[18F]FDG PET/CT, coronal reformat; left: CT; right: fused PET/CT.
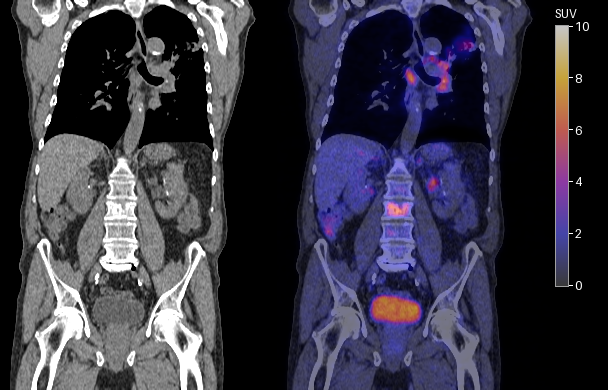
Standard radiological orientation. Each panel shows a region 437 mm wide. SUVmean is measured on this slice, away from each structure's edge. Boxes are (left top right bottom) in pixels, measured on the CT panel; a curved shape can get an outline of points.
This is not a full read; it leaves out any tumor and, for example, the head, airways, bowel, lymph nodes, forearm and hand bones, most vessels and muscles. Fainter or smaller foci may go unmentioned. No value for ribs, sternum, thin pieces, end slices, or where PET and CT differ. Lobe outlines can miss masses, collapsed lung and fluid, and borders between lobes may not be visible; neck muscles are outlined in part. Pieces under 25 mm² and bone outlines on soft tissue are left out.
The plane lies in the middle of the trunk.
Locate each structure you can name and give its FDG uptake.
| Structure | Location | Uptake |
|---|---|---|
| left adrenal gland | (140 156 150 164) | - |
| right adrenal gland | (98 150 105 158) | - |
| urinary bladder | (93 298 143 323) | peak SUV 7.6 in this picture |
| left kidney | (154 171 186 216) | - |
| right kidney | (65 167 92 213) | SUVmean 1.9, similar to the liver |
| liver | (37 135 101 211) | SUVmean 1.7 |
| left lower lobe | (139 84 212 149) | SUVmean 0.3, well below the liver |
| right lower lobe | (44 73 127 147) | SUVmean 0.4, well below the liver |
| left upper lobe | (144 6 196 59) and (172 49 205 89) and (163 94 172 98) | SUVmean 0.4, well below the liver |
| right upper lobe | (59 11 134 85) | SUVmean 0.4, well below the liver |
| pancreas | (171 163 183 173) | - |
| stomach | (144 142 174 158) | SUVmean 1.8, similar to the liver |
| aorta | (124 101 144 153) and (148 39 163 51) | SUVmean 1.0, below the liver |
| left iliac vein | (139 266 149 286) | - |
| right iliac vein | (89 262 99 280) | - |
| portal and splenic vein | (168 163 176 166) | - |
| pulmonary artery | (152 67 174 91) | SUVmean 2.1, above the liver |
| left gluteus medius | (194 259 211 323) | SUVmean 0.8 |
| right gluteus medius | (22 251 44 327) | SUVmean 0.9 |
| left gluteus minimus | (183 276 197 325) | SUVmean 0.6 |
| right gluteus minimus | (37 272 55 321) | SUVmean 0.8 |
| left iliopsoas | outline 137,184 141,184 160,231 160,267 164,268 169,261 176,259 182,253 186,255 186,260 188,261 184,273 167,290 159,291 156,288 155,270 147,260 147,257 144,256 140,245 | SUVmean 1.0 |
| right iliopsoas | outline 102,189 104,189 104,213 101,221 102,230 99,246 86,266 78,286 72,286 57,275 51,261 51,253 56,259 66,261 71,266 79,265 79,234 | SUVmean 1.0 |
| left ilium and acetabulum | outline 193,242 197,242 201,246 204,254 197,262 180,300 182,316 180,318 164,316 155,322 150,328 150,335 147,336 146,332 151,313 160,296 178,283 188,269 190,261 189,247 | SUVmean 0.7 |
| left inferior pubic (ischiopubic) ramus | (126 351 134 365) | - |
| right ilium and acetabulum | outline 41,238 47,240 49,263 54,273 69,287 77,291 89,330 88,336 85,335 75,316 71,314 58,316 54,312 57,306 56,294 36,246 | SUVmean 0.7 |
| right inferior pubic (ischiopubic) ramus and ischium | (96 351 103 365) | - |
| sacrum | (103 262 130 271) | SUVmean 1.5 |
| left clavicle | (188 0 202 3) | - |
| right clavicle | (75 0 86 6) | - |
| left femur | (153 313 201 389) | SUVmean 0.5 |
| right femur | (31 311 81 389) | SUVmean 0.5 |
| right humerus | (32 0 59 18) | SUVmean 0.4 |
| left scapula | (197 0 226 55) and (229 0 242 6) | SUVmean 0.9 |
| right scapula | (42 15 58 25) and (66 0 71 8) | SUVmean 1.1 |
| vertebrae (parts of 7 levels) | (125 0 136 3) and (125 0 144 16) and (111 159 132 175) and (106 180 136 198) and (104 201 136 218) and (103 223 136 241) and (102 244 136 261) | SUVmean 1.9 outside the focus |
| right ribs | outline 104,6 122,6 122,8 120,8 119,6 112,6 111,8 107,8 102,12 98,12 97,14 89,16 92,11 and (72 21 80 27) and (65 32 69 40) and (60 43 66 51) and (58 58 63 66) and (53 75 59 85) and (51 96 56 106) and (45 114 50 126) and (39 139 43 149) and (35 163 38 173) and (32 195 34 200) | - |
| left ribs | (148 0 172 6) and (187 13 195 20) and (197 28 202 35) and (202 43 207 50) and (205 62 208 72) and (206 82 210 93) and (206 103 210 113) and (209 124 213 136) and (213 148 216 160) and (211 176 214 183) and (211 206 212 211) | - |
On PET there is increased uptake at (151 178 160 188), in or next to the left kidney (peak SUV 5.9 in this picture).
Focal uptake in the chest, near the midline, at (127 67 139 85): peak SUV 6.9 in this picture. Focal uptake in the spine, at (110 202 130 215): peak SUV 6.4 in this picture. Increased uptake in the chest, left of the midline, next to the pulmonary artery and the left upper lobe covers (145 54 172 91) (peak SUV 5.9 in this picture). Focal uptake in the left lung field, in or next to the left upper lobe, at (179 39 196 51): peak SUV 4.2 in this picture. A focus of increased uptake lies in the chest, left of the midline, next to the left upper lobe, at (170 49 175 59); peak SUV 3.0 in this picture.
There is also increased uptake at (49 229 53 233) (peak SUV 4.9 in this picture), outside the named organs.